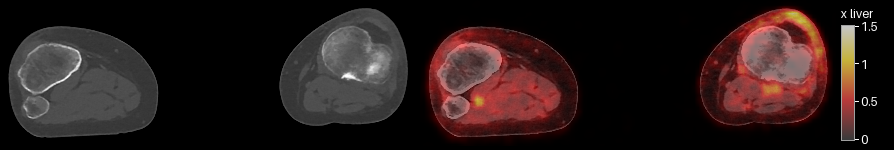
PET/CT with FDG, axial view (bone window); CT on the left, PET fused with CT on the right.
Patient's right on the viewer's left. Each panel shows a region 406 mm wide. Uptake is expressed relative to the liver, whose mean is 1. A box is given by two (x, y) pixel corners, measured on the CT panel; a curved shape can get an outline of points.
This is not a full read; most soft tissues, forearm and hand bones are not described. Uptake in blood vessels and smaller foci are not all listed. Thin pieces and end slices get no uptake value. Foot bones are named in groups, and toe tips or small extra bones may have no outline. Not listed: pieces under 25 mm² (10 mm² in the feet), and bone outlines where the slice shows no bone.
Knee region.
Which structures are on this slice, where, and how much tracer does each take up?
The right fibula is at (23, 95)-(48, 117), about 0.2 x liver. Left tibia (321, 25)-(392, 84): about 0.2 x liver. Right tibia, (17, 42)-(81, 94), about 0.1 x liver.